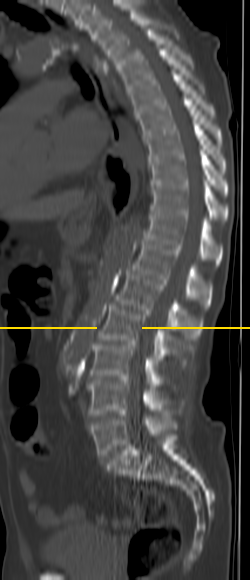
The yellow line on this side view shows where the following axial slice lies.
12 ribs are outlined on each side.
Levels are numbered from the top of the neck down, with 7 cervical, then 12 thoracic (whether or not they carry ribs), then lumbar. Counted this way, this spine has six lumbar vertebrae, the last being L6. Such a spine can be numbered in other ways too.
The line crosses the L3 vertebral body.
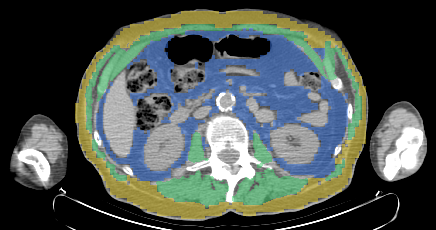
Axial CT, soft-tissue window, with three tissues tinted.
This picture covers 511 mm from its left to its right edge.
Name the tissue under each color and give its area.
Blue: visceral fat, 173 cm²
Yellow: subcutaneous fat, 125 cm²
Green: skeletal muscle, 110 cm²